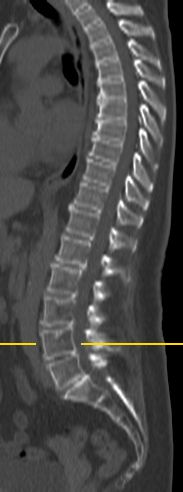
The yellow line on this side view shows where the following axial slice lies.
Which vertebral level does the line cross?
Level: L4.
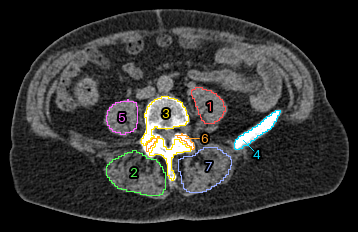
Axial CT, soft-tissue window.
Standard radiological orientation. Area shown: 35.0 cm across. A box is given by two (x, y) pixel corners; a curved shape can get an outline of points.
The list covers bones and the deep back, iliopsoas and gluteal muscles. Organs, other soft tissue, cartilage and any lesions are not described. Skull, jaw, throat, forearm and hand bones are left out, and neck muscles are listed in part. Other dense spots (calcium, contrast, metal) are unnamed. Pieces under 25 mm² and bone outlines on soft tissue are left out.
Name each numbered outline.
1: left psoas
2: right deep back muscles
3: L4 vertebra
4: left ilium
5: right psoas
6: L5 vertebra
7: left deep back muscles